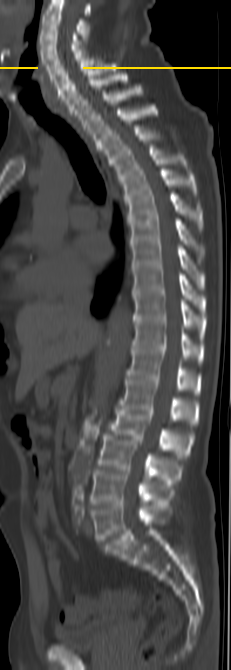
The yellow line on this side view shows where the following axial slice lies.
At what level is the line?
The line runs through the body of C5.
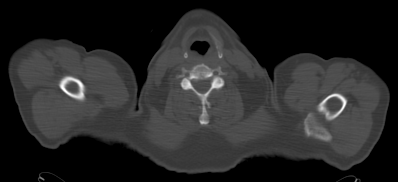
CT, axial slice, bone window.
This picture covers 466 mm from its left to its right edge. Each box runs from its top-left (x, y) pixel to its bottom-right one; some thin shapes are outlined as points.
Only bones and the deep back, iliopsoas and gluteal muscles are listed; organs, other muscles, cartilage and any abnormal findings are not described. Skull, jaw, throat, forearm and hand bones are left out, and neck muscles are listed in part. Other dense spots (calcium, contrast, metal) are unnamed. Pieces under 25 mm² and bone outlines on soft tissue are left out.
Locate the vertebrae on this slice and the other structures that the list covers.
On this slice:
C5 vertebra: outline (199, 64) (211, 69) (219, 67) (225, 73) (218, 79) (216, 77) (219, 74) (216, 70) (211, 76) (189, 79) (193, 90) (184, 89) (181, 86) (182, 79) (177, 76) (182, 73) (182, 68) (191, 69) and (195, 84) to (222, 107)
Part of C6: (199, 110) to (208, 124) and (212, 78) to (223, 83)
Left humerus: (318, 92) to (347, 119)
Right humerus: (58, 75) to (84, 100)
Left scapula: (305, 113) to (330, 139)
Left deep back muscles (part): (214, 105) to (224, 121)